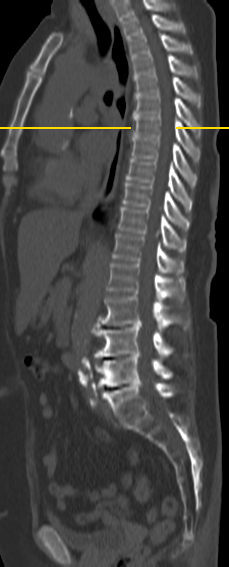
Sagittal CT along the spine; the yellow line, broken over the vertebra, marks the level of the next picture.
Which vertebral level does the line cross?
The slice is at T7.
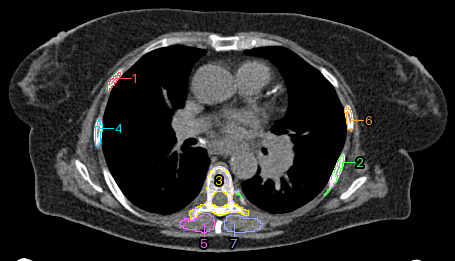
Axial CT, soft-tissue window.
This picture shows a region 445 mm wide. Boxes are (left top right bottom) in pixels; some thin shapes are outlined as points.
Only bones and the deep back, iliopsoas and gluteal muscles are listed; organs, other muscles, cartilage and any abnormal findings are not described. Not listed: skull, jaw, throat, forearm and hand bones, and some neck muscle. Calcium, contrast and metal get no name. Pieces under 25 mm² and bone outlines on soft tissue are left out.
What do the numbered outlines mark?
1: right 5th rib
2: left 7th rib
3: T7 vertebra
4: right 6th rib
5: right deep back muscles
6: left 6th rib
7: left deep back muscles
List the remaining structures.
Part of T6: (215 220 220 232)
Left 5th rib: (321 69 337 86)
Right 4th rib: (144 39 166 52)
Right 7th rib: (104 172 139 215)
Sternum: (212 36 239 49)
Left scapula: (341 177 365 198)
Right scapula: (76 161 100 190)